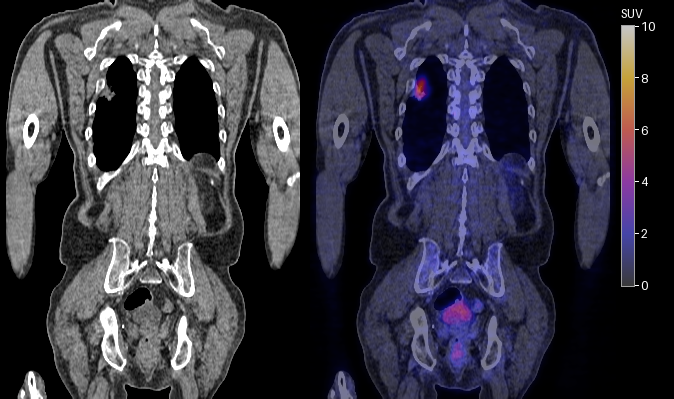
FDG PET/CT, coronal reformat; left: CT; right: fused PET/CT.
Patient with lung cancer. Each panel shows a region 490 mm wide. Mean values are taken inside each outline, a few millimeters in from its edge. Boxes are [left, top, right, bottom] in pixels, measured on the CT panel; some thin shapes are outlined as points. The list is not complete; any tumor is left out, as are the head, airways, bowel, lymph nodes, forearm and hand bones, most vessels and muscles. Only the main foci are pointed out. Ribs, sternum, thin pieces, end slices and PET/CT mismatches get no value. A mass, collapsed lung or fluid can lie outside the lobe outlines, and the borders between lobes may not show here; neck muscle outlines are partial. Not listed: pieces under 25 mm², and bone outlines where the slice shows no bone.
The plane lies in the back part of the trunk.
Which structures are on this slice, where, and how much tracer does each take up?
Left lower lobe, [174, 60, 218, 156], SUVmean 0.4. Right lower lobe, [93, 58, 136, 168], SUVmean 0.5. Left deep back muscles [155, 163, 190, 250] and [160, 32, 178, 55]: SUVmean 0.8. The right deep back muscles are at [110, 161, 150, 258] and [133, 30, 153, 55], SUVmean 0.7. The left gluteus maximus is at [197, 272, 236, 385], SUVmean 0.6. Right gluteus maximus [56, 264, 89, 383]: SUVmean 0.5. The left gluteus medius is at [190, 249, 215, 316], SUVmean 0.6. Right gluteus medius, outline 105,245 111,245 112,256 104,275 102,287 86,307 86,314 76,312 71,306 72,300 78,288 84,284 94,260 104,250, SUVmean 0.7. Left ilium, [174, 244, 193, 295], SUVmean 1.4. The left hip bone is at [171, 317, 190, 370], SUVmean 0.6. Right hip bone, [101, 307, 125, 370], SUVmean 0.6. The right ilium is at [104, 238, 128, 291], SUVmean 1.5. The sacrum is at [156, 262, 179, 291] and outline 135,260 137,260 138,266 143,260 146,260 146,263 137,270 127,286 121,289 123,273 130,269 and [140, 273, 160, 282], SUVmean 1.2. Left humerus [272, 116, 289, 151] and [288, 172, 297, 184]: SUVmean 0.3. The right humerus is at [23, 112, 37, 149], SUVmean 0.4. Left scapula: outline 191,19 194,19 206,28 209,40 213,45 222,47 223,55 221,57 218,57 215,49 211,44 209,44 205,30 193,25. The right scapula is at outline 116,21 120,24 118,29 114,27 107,29 104,36 97,41 93,57 90,59 85,57 85,49 94,46 101,30 110,24 114,24. The vertebrae (parts of 14 levels) are at [154, 26, 156, 35] and [154, 41, 156, 48] and [149, 51, 161, 59] and [138, 58, 173, 70] and [145, 69, 149, 83] and [160, 69, 166, 83] and [144, 92, 149, 104] and [158, 92, 164, 104] and [143, 107, 149, 119] and [158, 107, 164, 117] and [160, 122, 167, 136] and [141, 124, 148, 136] and [141, 139, 171, 164] and [163, 155, 167, 166] and [141, 157, 145, 164] and [152, 169, 156, 183] and [152, 185, 154, 201] and [149, 202, 156, 218] and [149, 219, 154, 231] and [149, 232, 154, 243], SUVmean 1.4. The right ribs are at [126, 54, 137, 63] and [101, 58, 115, 68] and [137, 69, 143, 80] and [96, 81, 103, 91] and [139, 84, 144, 96] and [89, 103, 95, 113] and [138, 103, 143, 113] and [137, 124, 141, 134] and [85, 127, 91, 138] and outline 136,142 139,144 138,151 121,165 115,175 98,188 98,178 104,172 110,172 111,174 114,172 129,153 131,146 and [88, 152, 95, 166]. The left ribs are at [173, 56, 187, 63] and [199, 60, 213, 70] and [166, 71, 173, 81] and [212, 82, 218, 95] and [165, 84, 170, 96] and [165, 103, 170, 113] and [218, 105, 223, 117] and [167, 124, 172, 132] and [219, 129, 224, 141] and [172, 144, 184, 160] and [218, 157, 223, 168] and [210, 180, 212, 183].
There is a focus of increased uptake in the right lung field, in or next to the right lower lobe (peak SUV 6.5 in this picture), at [105, 79, 115, 98].
There is increased uptake at [136, 303, 157, 317] (peak SUV 4.9 in this picture).